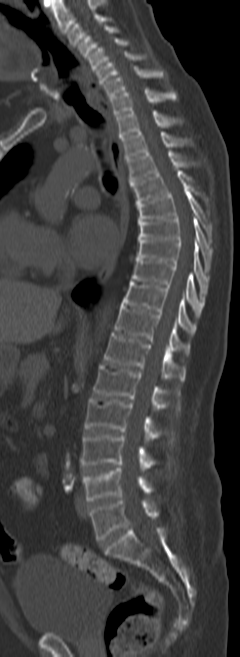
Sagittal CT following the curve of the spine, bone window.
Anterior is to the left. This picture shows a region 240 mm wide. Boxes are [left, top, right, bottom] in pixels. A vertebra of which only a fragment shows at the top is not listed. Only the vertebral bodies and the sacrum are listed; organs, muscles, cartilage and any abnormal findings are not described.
Vertebral levels from the top down:
C2: [51, 0, 74, 32] (cut by the top edge)
C3: [68, 27, 83, 42]
C4: [79, 38, 93, 54]
C5: [89, 50, 104, 66]
C6: [98, 64, 114, 79]
C7: [104, 80, 124, 95]
T1: [111, 96, 131, 113]
T2: [118, 114, 139, 135]
T3: [125, 135, 146, 155]
T4: [128, 156, 155, 179]
T5: [134, 177, 166, 200]
T6: [140, 198, 175, 218]
T7: [141, 219, 179, 239]
T8: [140, 240, 179, 260]
T9: [134, 261, 173, 284]
T10: [126, 285, 166, 309]
T11: [115, 309, 158, 335]
T12: [105, 336, 147, 365]
L1: [95, 369, 139, 395]
L2: [86, 401, 130, 428]
L3: [81, 435, 122, 464]
L4: [86, 470, 120, 497]
L5: [92, 502, 125, 537]
Sacrum and coccyx: [105, 528, 195, 644]